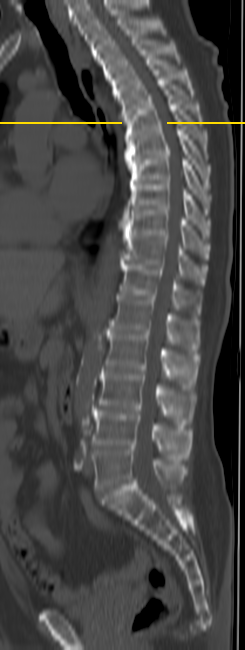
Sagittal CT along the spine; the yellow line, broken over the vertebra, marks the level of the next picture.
The line crosses the T6 vertebral body.
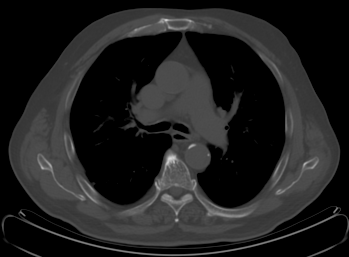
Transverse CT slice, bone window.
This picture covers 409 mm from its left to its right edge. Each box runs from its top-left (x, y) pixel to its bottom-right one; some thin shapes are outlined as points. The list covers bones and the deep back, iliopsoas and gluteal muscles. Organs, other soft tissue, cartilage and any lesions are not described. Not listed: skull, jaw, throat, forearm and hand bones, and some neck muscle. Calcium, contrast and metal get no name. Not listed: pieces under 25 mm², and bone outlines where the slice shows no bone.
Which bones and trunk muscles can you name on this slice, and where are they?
T6 vertebra: (161, 158) to (191, 189) and (161, 197) to (192, 214). Part of T7: (163, 194) to (171, 198) and (182, 194) to (190, 198). Left 4th rib at (261, 55) to (281, 82). Left 5th rib at (285, 114) to (292, 135). Left 6th rib at (272, 157) to (287, 187). Left 7th rib at outline (194, 189) (206, 201) (220, 208) (244, 209) (253, 205) (254, 207) (247, 215) (239, 217) (210, 215) (196, 196). The right 4th rib is at (65, 76) to (80, 108). The right 5th rib is at (64, 134) to (74, 160). Right 6th rib: outline (77, 178) (83, 179) (97, 194) (96, 199) (98, 204) (85, 193). Right 7th rib at (126, 182) to (161, 213). The sternum is at (164, 18) to (191, 29). The left scapula is at outline (314, 157) (318, 159) (314, 167) (306, 169) (300, 177) (283, 192) (279, 194) (275, 193) (277, 190) (287, 187) (296, 180) (301, 172) (302, 165). Right scapula: outline (39, 154) (51, 164) (56, 180) (63, 187) (76, 194) (83, 195) (85, 199) (80, 199) (65, 190) (56, 182) (49, 170) (42, 169) (37, 160). Left deep back muscles: (181, 205) to (209, 224). Right deep back muscles at (140, 204) to (172, 224).